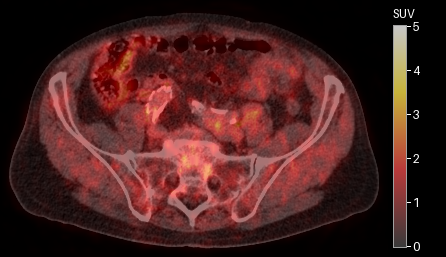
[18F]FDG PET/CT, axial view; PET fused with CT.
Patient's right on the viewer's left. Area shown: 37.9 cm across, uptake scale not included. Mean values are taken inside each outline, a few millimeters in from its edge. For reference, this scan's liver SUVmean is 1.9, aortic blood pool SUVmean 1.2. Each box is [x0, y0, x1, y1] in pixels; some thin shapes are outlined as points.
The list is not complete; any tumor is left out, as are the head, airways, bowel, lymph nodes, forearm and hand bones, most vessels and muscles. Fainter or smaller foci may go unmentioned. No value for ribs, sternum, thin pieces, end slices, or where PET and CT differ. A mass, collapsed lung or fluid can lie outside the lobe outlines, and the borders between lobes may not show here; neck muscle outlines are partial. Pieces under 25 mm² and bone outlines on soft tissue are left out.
The slice passes through the pelvis.
Left iliac artery: [193, 103, 239, 123]. Right iliac artery, [146, 87, 172, 123], SUVmean 1.7, similar to the liver. Left iliac vein [202, 118, 242, 142]: SUVmean 1.7, similar to the liver. The right iliac vein is at [148, 124, 164, 138]. Left deep back muscles [199, 212, 227, 229]: SUVmean 0.9. The right deep back muscles are at [156, 206, 185, 229], SUVmean 0.8. The left gluteus maximus is at [254, 192, 321, 225], SUVmean 0.6. Right gluteus maximus outline 74,189 85,190 115,203 127,212 127,222 80,202 72,197: SUVmean 0.6. Left gluteus medius outline 343,107 352,116 352,135 349,146 332,169 318,182 291,192 276,202 266,202 269,189 283,172 331,134: SUVmean 1.2. Right gluteus medius outline 43,112 55,119 65,137 83,155 115,179 119,187 118,198 99,194 63,174 51,162 40,140 39,124: SUVmean 0.9. The left iliopsoas is at [240, 93, 321, 154], SUVmean 1.2. Right iliopsoas, [82, 104, 145, 151], SUVmean 0.8. The left ilium is at outline 325,75 335,76 342,87 329,123 312,145 279,170 255,212 237,222 231,217 231,210 242,189 253,178 257,158 284,155 316,129 325,94, SUVmean 1.1. The right ilium is at outline 59,72 65,72 71,118 82,135 109,153 122,155 130,150 128,163 152,198 147,220 140,220 131,211 125,192 111,170 63,125 49,91 49,79, SUVmean 1.1. Sacrum [128, 138, 253, 225]: SUVmean 1.4.